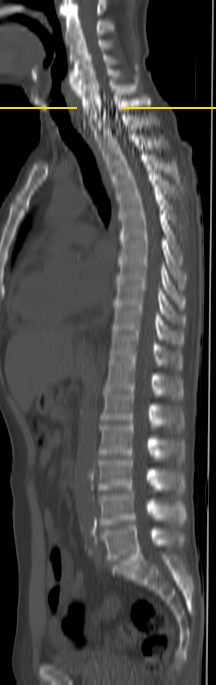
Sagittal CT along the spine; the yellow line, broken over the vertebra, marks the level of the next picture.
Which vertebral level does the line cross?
The line runs through the body of C7.
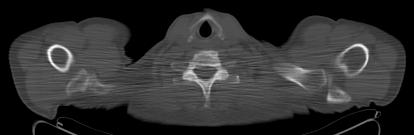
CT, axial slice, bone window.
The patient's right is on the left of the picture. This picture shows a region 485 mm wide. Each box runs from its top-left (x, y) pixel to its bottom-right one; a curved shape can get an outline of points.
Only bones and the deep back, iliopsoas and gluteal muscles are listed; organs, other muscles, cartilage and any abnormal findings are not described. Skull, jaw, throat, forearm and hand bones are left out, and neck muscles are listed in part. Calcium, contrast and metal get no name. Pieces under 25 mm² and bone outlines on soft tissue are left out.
| Structure | Location |
|---|---|
| C7 vertebra | outline (202, 51) (214, 51) (221, 63) (235, 62) (230, 67) (222, 65) (228, 77) (215, 80) (211, 84) (208, 106) (204, 105) (206, 101) (202, 88) (195, 81) (182, 78) (182, 72) (175, 69) (186, 67) (194, 55) |
| part of T1 | (229, 76) to (238, 82) |
| left clavicle | (280, 65) to (326, 88) |
| right clavicle | (89, 77) to (104, 86) |
| left humerus | (335, 42) to (369, 76) |
| right humerus | (46, 43) to (72, 72) |
| left scapula | (326, 72) to (349, 101) |
| right scapula | (67, 69) to (89, 92) |
| left deep back muscles (part) | (213, 83) to (234, 105) |
| right deep back muscles (part) | (177, 85) to (199, 104) |